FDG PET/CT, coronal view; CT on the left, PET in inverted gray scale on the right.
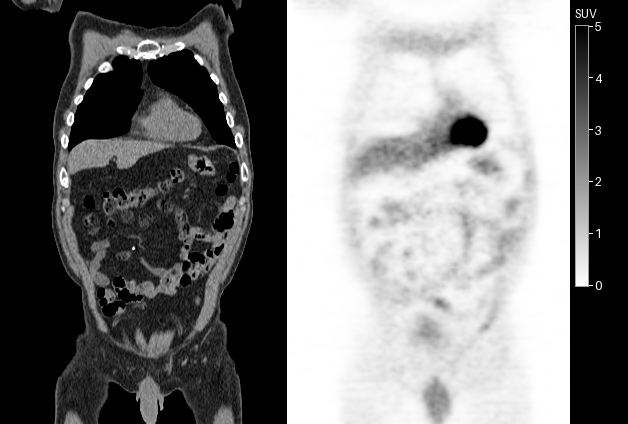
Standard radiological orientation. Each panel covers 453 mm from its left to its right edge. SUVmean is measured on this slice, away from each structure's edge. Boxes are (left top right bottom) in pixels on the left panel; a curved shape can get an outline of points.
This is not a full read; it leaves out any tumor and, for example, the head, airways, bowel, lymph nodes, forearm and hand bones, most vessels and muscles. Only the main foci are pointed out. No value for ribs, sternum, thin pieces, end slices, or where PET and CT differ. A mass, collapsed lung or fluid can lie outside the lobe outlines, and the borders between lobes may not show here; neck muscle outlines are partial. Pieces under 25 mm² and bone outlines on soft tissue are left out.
The plane lies in the front part of the trunk.
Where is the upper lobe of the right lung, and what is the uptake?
At (87 56 140 98); mean SUV 0.1.
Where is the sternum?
At (134 39 161 57).
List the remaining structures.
Left ventricle: (181 116 197 134); above the display maximum of SUV 5
Left ribs: (177 43 184 50) and (195 54 202 65) and (210 73 218 83) and (219 92 225 102) and (226 113 232 127) and (235 133 241 145) and (242 161 247 177)
Heart muscle: (174 111 202 140); peak above the display maximum of SUV 5
Right ribs: (98 62 109 72) and (84 79 91 89) and (74 96 82 104) and (67 113 72 125) and (61 133 67 145) and (59 167 67 185)
Middle lobe of the right lung: (68 92 138 147); mean SUV 0.3
Right ventricle: (139 94 183 142); mean SUV 2.9
Liver: (67 139 169 173); mean SUV 2.2
Upper lobe of the left lung: (148 51 234 145); mean SUV 0.2